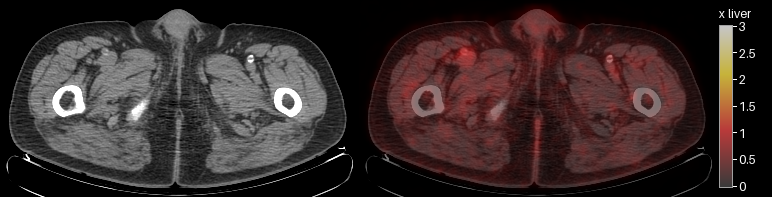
[18F]FDG PET/CT, axial view; CT on the left, PET fused with CT on the right.
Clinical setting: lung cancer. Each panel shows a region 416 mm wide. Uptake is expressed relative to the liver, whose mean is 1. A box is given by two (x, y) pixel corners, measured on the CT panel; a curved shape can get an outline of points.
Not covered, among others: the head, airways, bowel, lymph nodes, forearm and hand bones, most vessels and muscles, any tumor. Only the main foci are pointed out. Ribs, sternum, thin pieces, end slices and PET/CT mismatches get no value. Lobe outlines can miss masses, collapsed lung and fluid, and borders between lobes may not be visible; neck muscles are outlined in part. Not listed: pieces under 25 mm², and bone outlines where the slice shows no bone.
Pelvic level.
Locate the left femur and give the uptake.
At (274, 87)-(301, 116); mean uptake 0.3 times the liver's.
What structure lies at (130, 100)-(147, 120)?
Right ischium.
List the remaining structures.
Right femur: (52, 85)-(85, 116); mean uptake 0.3 times the liver's
Right gluteus maximus: (45, 125)-(148, 168); mean uptake 0.3 times the liver's
Left gluteus maximus: (209, 124)-(305, 170); mean uptake 0.3 times the liver's